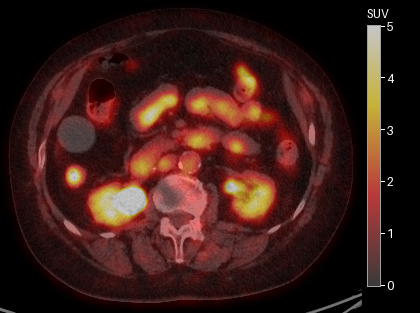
FDG PET/CT, transverse slice; PET fused with CT.
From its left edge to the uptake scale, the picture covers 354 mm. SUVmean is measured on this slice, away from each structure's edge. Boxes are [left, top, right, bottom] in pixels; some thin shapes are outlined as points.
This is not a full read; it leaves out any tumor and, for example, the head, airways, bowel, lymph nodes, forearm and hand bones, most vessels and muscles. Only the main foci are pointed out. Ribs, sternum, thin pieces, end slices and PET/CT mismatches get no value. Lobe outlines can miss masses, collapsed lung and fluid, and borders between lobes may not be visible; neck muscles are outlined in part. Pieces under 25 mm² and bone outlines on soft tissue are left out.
The slice passes through the abdomen.
On this slice:
Left kidney: [232, 170, 276, 217]; SUVmean 3.2
Right kidney: [87, 183, 140, 225]; above SUV 5, the top of the scale
Liver: [57, 115, 96, 152]
Pancreas: [143, 135, 174, 155]; SUVmean 1.4
Stomach: [138, 82, 177, 118]; SUVmean 2.7; within 1 cm of its outline or inside it: peak SUV 4.8 in this picture
Aorta: [178, 150, 200, 172]; SUVmean 2.1
Inferior vena cava: [158, 155, 176, 171]
Left deep back muscles: [186, 233, 259, 269]; SUVmean 0.8
Right deep back muscles: [97, 234, 171, 272]; SUVmean 0.7
Left psoas: [208, 188, 216, 218]
Right psoas: [143, 198, 153, 218]
Vertebrae (parts of two levels): [168, 176, 206, 240] and [154, 195, 166, 212] and [160, 218, 167, 229] and [163, 224, 193, 262]; SUVmean 1.2
Right ribs: [38, 142, 44, 167] and [64, 220, 79, 234] and [101, 233, 113, 237]
Left ribs: [309, 125, 314, 143] and [293, 200, 304, 217] and [268, 226, 279, 232]
On PET there is increased uptake at [227, 183, 237, 191], in or next to the left kidney (peak above SUV 5, the top of the scale). On PET there is increased uptake at [104, 187, 145, 216], in or next to the right kidney (peak above SUV 5, the top of the scale).